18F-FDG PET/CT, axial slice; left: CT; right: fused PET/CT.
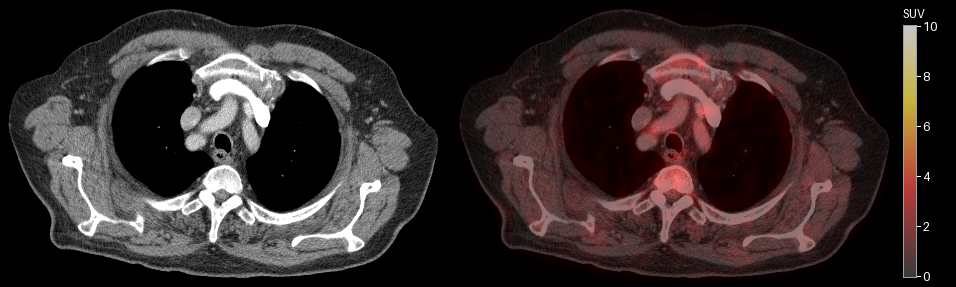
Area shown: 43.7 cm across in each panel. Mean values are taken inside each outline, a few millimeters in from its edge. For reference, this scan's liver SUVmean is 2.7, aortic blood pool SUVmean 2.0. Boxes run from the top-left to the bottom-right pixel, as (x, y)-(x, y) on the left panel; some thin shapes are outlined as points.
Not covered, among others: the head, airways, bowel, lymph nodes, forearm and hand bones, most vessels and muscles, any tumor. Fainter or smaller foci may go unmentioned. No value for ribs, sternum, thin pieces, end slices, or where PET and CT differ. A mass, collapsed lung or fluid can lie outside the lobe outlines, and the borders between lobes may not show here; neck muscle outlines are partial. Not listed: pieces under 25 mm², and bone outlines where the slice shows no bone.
Chest.
Upper lobe of the left lung (246, 84)-(339, 209): mean SUV 0.5, well below the liver. The upper lobe of the right lung is at (114, 62)-(211, 195), mean SUV 0.5, well below the liver. Left paraspinal muscles (222, 216)-(256, 243): mean SUV 1.0. Right paraspinal muscles (174, 212)-(208, 240): mean SUV 0.8. Left scapula, outline (376, 180) (380, 187) (366, 195) (362, 211) (351, 228) (363, 243) (358, 249) (348, 250) (341, 238) (304, 238) (293, 245) (298, 235) (329, 235) (341, 231) (359, 210) (362, 184), mean SUV 1.2. Right scapula outline (68, 155) (81, 161) (80, 185) (93, 208) (104, 216) (134, 222) (140, 214) (143, 216) (141, 235) (128, 222) (101, 221) (91, 235) (80, 230) (79, 225) (90, 217) (90, 209) (78, 188) (77, 171) (62, 161): mean SUV 1.1. Sternum at (203, 51)-(260, 77). Vertebrae (parts of two levels), (203, 165)-(241, 192) and (200, 190)-(213, 201) and (226, 196)-(239, 203) and outline (205, 199) (216, 208) (241, 201) (238, 206) (229, 209) (219, 222) (215, 241) (209, 240) (211, 210) (203, 201) and (182, 199)-(201, 214) and (239, 208)-(255, 223), mean SUV 2.9. Right ribs: (149, 50)-(185, 63) and (151, 192)-(193, 209). Left ribs at (260, 68)-(275, 77) and (289, 71)-(319, 90) and outline (333, 192) (316, 211) (299, 220) (281, 224) (260, 220) (247, 202) (249, 200) (268, 212) (284, 215) (310, 207).